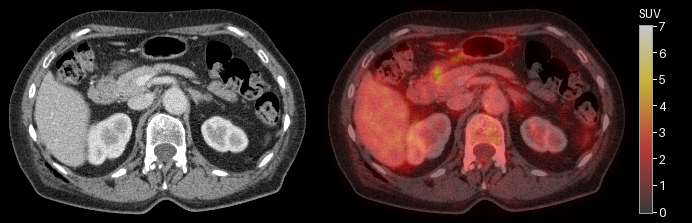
[18F]FDG PET/CT, axial view; CT on the left, PET fused with CT on the right.
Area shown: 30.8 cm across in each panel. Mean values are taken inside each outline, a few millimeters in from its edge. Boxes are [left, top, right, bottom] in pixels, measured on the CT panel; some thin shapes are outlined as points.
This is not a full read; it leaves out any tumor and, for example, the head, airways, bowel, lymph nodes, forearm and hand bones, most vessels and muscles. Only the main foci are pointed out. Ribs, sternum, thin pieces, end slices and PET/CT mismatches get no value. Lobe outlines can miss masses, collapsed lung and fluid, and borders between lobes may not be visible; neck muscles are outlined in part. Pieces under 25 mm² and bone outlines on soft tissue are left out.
Abdomen.
Left adrenal: [190, 90, 210, 103]. The left kidney is at [200, 116, 247, 152]. The right kidney is at [87, 113, 132, 165]. Liver, [34, 72, 89, 166], mean SUV 2.7. Pancreas outline 156,64 184,67 193,75 187,77 160,69 155,74 140,75 136,79 136,83 144,87 142,91 133,95 122,95 117,91 116,82 120,75 137,67: mean SUV 2.4. Stomach with its contents, [139, 35, 189, 58], mean SUV 1.2; within 1 cm of its outline or inside it: SUV up to 4.6 here. Aorta [163, 87, 187, 114]: mean SUV 2.2. The IVC is at [128, 93, 152, 109], mean SUV 1.9. Portal or splenic vein: [137, 75, 150, 85]. The left paraspinal muscles are at [173, 167, 241, 197], mean SUV 0.7. The right paraspinal muscles are at [87, 172, 158, 198], mean SUV 0.7. Vertebra [142, 113, 186, 172]: mean SUV 2.8. Right ribs: [43, 52, 55, 66] and [30, 84, 35, 95] and [30, 126, 35, 138] and [53, 162, 65, 172] and [111, 170, 124, 175]. The left ribs are at [257, 50, 267, 61] and [277, 76, 284, 86] and [284, 115, 289, 129] and [260, 153, 272, 165] and [213, 170, 227, 175].